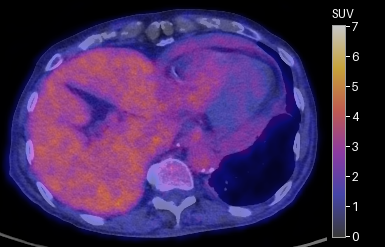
[18F]FDG PET/CT, axial view; PET fused with CT.
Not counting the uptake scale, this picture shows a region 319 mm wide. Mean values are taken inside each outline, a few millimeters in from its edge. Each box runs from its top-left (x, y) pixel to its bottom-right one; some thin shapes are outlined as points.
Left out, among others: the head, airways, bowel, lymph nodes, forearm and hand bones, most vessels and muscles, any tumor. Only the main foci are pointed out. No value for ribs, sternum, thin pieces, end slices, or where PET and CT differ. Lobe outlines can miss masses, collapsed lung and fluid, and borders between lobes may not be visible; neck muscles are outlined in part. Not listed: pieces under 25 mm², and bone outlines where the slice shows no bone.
Level of the lung bases and upper abdomen.
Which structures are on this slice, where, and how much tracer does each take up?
Anatomy and uptake:
Liver: (28, 47) to (174, 212); mean SUV 3.5
Lower lobe of the left lung: (209, 113) to (299, 205); mean SUV 0.9, well below the liver
Upper lobe of the left lung: outline (260, 44) (273, 50) (282, 62) (287, 64) (298, 117) (286, 112) (288, 90) (279, 61)
Heart muscle: outline (247, 59) (263, 62) (271, 69) (273, 92) (250, 122) (235, 129) (219, 129) (206, 115) (205, 103) (221, 77); mean SUV 1.7, below the liver
Right atrium: (162, 85) to (186, 113); mean SUV 3.0, similar to the liver
Left ventricle: (224, 66) to (269, 117); mean SUV 1.9, below the liver
Right ventricle: (169, 48) to (247, 109); mean SUV 2.6, below the liver
Aorta: (188, 144) to (217, 171); mean SUV 3.0, similar to the liver
IVC: (168, 124) to (173, 132)
Portal or splenic vein: (102, 112) to (117, 137)
Left paraspinal muscles: (183, 205) to (227, 225); mean SUV 1.4
Right paraspinal muscles: (123, 211) to (172, 228); mean SUV 1.2
Sternum: (158, 38) to (171, 45)
Vertebrae (parts of two levels): (148, 159) to (192, 191) and (155, 198) to (195, 220) and (154, 198) to (165, 203); mean SUV 2.3
Right ribs: (79, 40) to (89, 48) and (46, 54) to (60, 70) and (28, 93) to (36, 111) and (26, 141) to (32, 163) and (37, 183) to (53, 206) and (81, 215) to (103, 224)
Left ribs: (235, 23) to (260, 39) and (280, 50) to (293, 66) and (294, 89) to (303, 109) and (293, 134) to (298, 159) and (271, 183) to (290, 204) and (229, 207) to (249, 215)